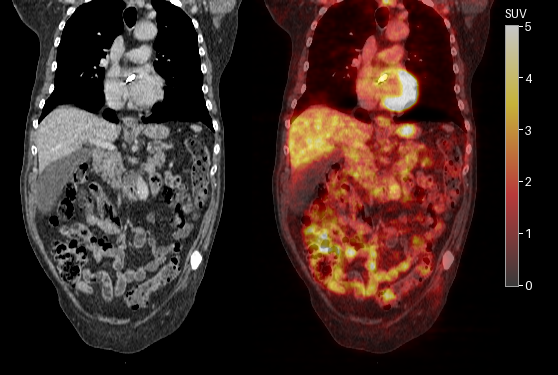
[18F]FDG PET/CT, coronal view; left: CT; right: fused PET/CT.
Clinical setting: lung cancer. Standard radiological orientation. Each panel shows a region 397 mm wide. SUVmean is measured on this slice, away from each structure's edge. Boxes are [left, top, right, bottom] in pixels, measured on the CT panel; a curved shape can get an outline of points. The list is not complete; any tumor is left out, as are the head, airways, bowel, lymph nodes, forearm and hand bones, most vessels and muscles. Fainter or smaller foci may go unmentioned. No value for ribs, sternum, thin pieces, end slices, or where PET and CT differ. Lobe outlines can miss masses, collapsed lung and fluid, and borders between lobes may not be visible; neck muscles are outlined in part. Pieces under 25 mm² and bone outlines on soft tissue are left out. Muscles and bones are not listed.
The plane lies in the middle of the trunk.
Structures:
Gallbladder: [37, 150, 88, 200]; SUVmean 1.1, well below the liver
Liver: [36, 107, 119, 171]; SUVmean 3.0
Left lower lobe: [142, 96, 213, 130]; SUVmean 0.2, well below the liver
Right lower lobe: [38, 94, 103, 121] and [104, 109, 117, 121]; SUVmean 0.7, well below the liver
Right middle lobe: [53, 62, 103, 98]; SUVmean 0.6, well below the liver
Left upper lobe: [151, 0, 201, 110]; SUVmean 0.6, well below the liver
Right upper lobe: [57, 0, 123, 66]; SUVmean 0.5, well below the liver
Pancreas: [98, 152, 122, 186] and [151, 141, 172, 153]; SUVmean 2.4, below the liver
Spleen: [191, 126, 201, 132]
Stomach: [143, 124, 168, 140]; SUVmean 3.7, above the liver
Myocardium: outline 153,75 163,82 164,96 154,108 139,110 134,106 134,101 147,103 157,95 155,81 151,78; above SUV 5, the top of the scale
Left atrium: [129, 69, 150, 98]; SUVmean 2.6, similar to the liver
Right atrium: [103, 71, 126, 104]; SUVmean 2.3, below the liver
Left ventricle: [134, 79, 156, 102]; SUVmean 4.4, above the liver
Aorta: [134, 22, 156, 38] and [136, 176, 147, 200]; SUVmean 1.9, below the liver
Inferior vena cava: [106, 99, 122, 110] and [106, 124, 116, 132]
Portal and splenic vein: [87, 139, 115, 151] and [146, 144, 150, 151]; SUVmean 2.6, similar to the liver
Pulmonary artery: [124, 45, 150, 63]; SUVmean 2.1, below the liver
A focus of increased uptake lies in the lower neck or upper chest, near the midline, at [131, 0, 135, 3]; peak SUV 4.8 in this picture.
There is also increased uptake at [67, 246, 78, 250], [68, 232, 74, 239], [95, 249, 101, 254], [119, 262, 121, 269] and [85, 247, 86, 252] (highest among them: peak above SUV 5, the top of the scale), outside the named organs.